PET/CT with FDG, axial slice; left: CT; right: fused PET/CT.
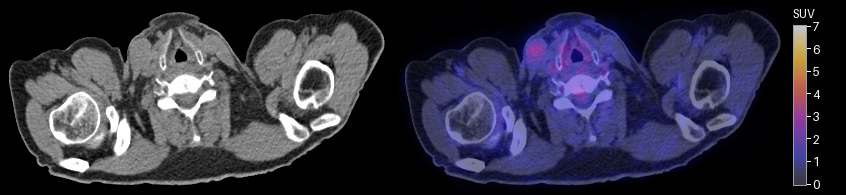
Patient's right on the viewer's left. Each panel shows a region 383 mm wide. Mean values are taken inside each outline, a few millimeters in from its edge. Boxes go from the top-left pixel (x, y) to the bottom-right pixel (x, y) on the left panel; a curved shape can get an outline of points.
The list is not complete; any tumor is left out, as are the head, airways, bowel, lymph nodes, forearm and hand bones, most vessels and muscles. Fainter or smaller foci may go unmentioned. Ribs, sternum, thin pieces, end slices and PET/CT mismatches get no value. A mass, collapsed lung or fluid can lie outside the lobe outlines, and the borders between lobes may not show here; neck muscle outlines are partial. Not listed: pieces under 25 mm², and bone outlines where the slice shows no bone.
The slice passes through the lower neck.
Anatomy and uptake:
Left deep back muscles (part): (199, 111) to (220, 139); SUVmean 1.1
Right deep back muscles (part): (159, 117) to (184, 141); SUVmean 0.9
Left clavicle: (277, 114) to (307, 140); SUVmean 0.7
Right clavicle: (114, 118) to (130, 153); SUVmean 1.1
Left humerus: (293, 60) to (334, 108); SUVmean 0.5
Right humerus: (50, 92) to (99, 143); SUVmean 0.6
Left scapula: (312, 114) to (339, 130); SUVmean 0.5
Right scapula: outline (110, 107) (116, 111) (119, 119) (115, 139) (107, 135) (98, 143) (88, 143) (98, 131) (107, 132) (110, 129) (111, 124) (106, 113) and (61, 158) to (87, 172); SUVmean 0.6
Cervical vertebrae (parts of two levels): (158, 73) to (213, 95) and (154, 90) to (164, 95) and (184, 90) to (215, 116) and (159, 99) to (175, 104) and (158, 103) to (177, 109); SUVmean 1.9
There is a focus of increased uptake in the lower neck, far right of the midline (peak SUV 3.1 in this picture), at (135, 47) to (141, 50).